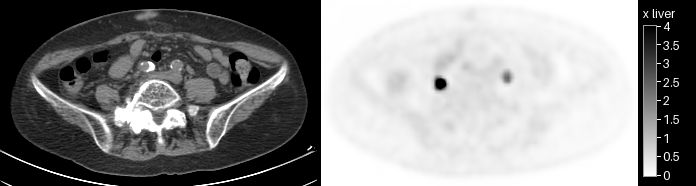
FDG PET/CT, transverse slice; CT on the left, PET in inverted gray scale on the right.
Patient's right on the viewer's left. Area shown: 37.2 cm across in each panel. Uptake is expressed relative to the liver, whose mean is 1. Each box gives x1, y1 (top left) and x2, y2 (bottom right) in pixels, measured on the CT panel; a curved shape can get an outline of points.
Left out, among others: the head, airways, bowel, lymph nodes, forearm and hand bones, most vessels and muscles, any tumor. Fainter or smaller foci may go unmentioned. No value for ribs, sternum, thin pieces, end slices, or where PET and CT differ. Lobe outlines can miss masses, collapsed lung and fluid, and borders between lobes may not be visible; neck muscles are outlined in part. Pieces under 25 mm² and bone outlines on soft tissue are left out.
Lower abdomen, at the iliac crests.
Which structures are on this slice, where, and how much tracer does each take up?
| Structure | Location | Uptake |
|---|---|---|
| left common iliac artery | x1=171 y1=60 x2=182 y2=70 | - |
| right common iliac artery | x1=140 y1=62 x2=152 y2=71 | - |
| left iliac vein | x1=152 y1=70 x2=181 y2=82 | - |
| left paraspinal muscles | x1=167 y1=130 x2=202 y2=154 | about 0.3 x liver |
| right paraspinal muscles | x1=115 y1=132 x2=156 y2=159 | about 0.3 x liver |
| left gluteus medius | outline 266,91 270,92 270,96 259,108 236,125 229,125 231,117 243,103 | about 0.2 x liver |
| right gluteus medius | x1=51 y1=105 x2=89 y2=132 | about 0.3 x liver |
| left psoas muscle | x1=185 y1=78 x2=214 y2=100 | about 0.3 x liver |
| right psoas muscle | x1=95 y1=86 x2=117 y2=105 | about 0.3 x liver |
| left iliac bone | outline 282,67 285,67 282,80 273,88 241,103 229,117 224,133 211,148 206,131 212,113 263,84 | about 0.4 x liver |
| right iliac bone | outline 34,78 59,98 99,115 111,137 108,150 104,151 96,143 81,113 46,99 33,85 | about 0.5 x liver |
| sacrum | x1=189 y1=107 x2=196 y2=114 | - |
| vertebra | x1=116 y1=81 x2=179 y2=124 and outline 171,115 176,117 179,124 172,128 163,127 160,130 160,140 156,131 144,127 136,131 144,117 150,117 155,125 160,126 | about 0.5 x liver |
There is increased uptake outside the named organs at x1=183 y1=75 x2=188 y2=81 (up to 2.4 x liver). Uptake is also increased at x1=114 y1=77 x2=125 y2=89 (peak above the display maximum of 4 x liver).